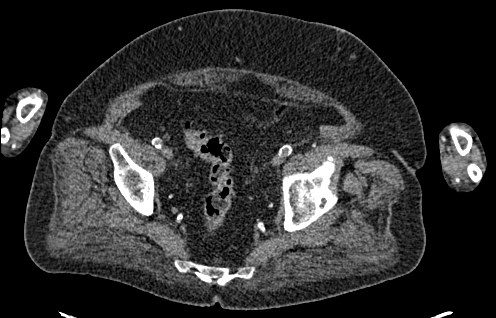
Axial CT, soft-tissue window.
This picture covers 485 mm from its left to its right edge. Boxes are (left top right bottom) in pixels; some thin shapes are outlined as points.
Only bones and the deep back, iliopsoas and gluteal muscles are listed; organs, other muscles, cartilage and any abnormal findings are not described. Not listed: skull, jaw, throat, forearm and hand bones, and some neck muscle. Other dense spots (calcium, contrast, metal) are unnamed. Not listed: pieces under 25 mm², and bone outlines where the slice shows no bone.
Pelvic level.
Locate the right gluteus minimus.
Outline 91,148 102,155 106,176 125,198 130,210 112,204 95,184 86,167 86,152.
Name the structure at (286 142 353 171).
Left iliopsoas muscle.
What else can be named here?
Left gluteus minimus: outline 352,174 364,178 359,196 336,221 318,228 318,220 340,199 346,178
Left gluteus medius: (308 180 394 250)
Right iliopsoas muscle: (100 131 160 173)
Left gluteus maximus: (255 246 391 288)
Right gluteus medius: (58 154 111 227) and (127 225 134 230)
Sacrum: (175 260 254 285)
Left iliac bone and acetabulum: (283 160 336 231)
Right iliac bone: (109 143 153 214)
Right gluteus maximus: (49 220 174 281)